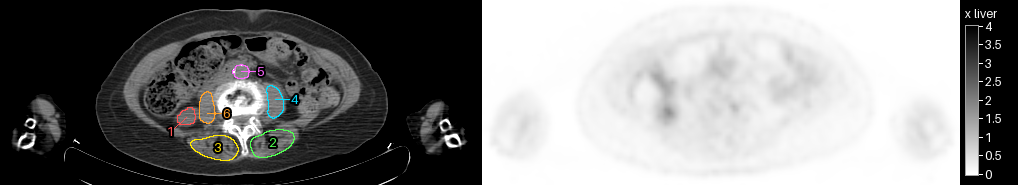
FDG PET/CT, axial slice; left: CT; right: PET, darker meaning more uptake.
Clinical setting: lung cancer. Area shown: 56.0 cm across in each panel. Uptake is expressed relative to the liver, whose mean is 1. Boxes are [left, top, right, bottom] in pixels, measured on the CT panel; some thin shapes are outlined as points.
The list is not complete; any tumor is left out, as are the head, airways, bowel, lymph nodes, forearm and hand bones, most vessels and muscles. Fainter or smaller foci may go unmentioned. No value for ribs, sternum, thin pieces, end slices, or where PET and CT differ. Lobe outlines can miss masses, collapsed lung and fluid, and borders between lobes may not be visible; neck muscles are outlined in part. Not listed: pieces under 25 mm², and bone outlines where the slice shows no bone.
Abdomen.
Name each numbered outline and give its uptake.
1: right kidney
2: left deep back muscles, mean uptake 0.3 times the liver's
3: right deep back muscles, mean uptake 0.3 times the liver's
4: left psoas, mean uptake 0.3 times the liver's
5: aorta
6: right psoas, mean uptake 0.4 times the liver's
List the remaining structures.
Inferior vena cava: [221, 77, 231, 82]
Vertebrae (parts of two levels): outline 236,82 242,82 256,88 261,95 260,106 253,112 241,108 247,108 257,101 254,94 249,88 237,85 235,84 and [219, 97, 247, 115] and [250, 117, 260, 133] and [222, 119, 232, 131] and [229, 125, 255, 155]